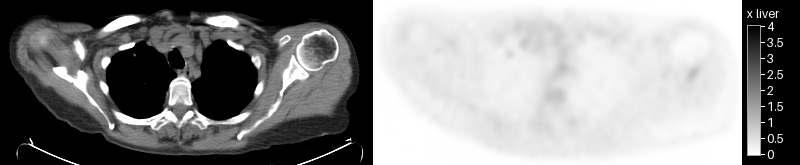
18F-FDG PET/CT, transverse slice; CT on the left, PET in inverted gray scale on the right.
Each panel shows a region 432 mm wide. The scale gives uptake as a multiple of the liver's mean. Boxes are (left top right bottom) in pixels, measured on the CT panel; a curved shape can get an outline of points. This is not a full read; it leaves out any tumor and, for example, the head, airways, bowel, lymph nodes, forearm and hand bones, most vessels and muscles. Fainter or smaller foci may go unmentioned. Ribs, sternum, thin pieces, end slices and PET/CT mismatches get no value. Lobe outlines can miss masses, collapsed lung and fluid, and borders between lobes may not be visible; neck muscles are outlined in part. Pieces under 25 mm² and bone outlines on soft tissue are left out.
The slice passes through the chest.
The left upper lobe is at (192 41 256 119), mean uptake 0.2 times the liver's. The right upper lobe is at (107 42 174 118), mean uptake 0.2 times the liver's. Right thyroid lobe: (170 29 178 32). The left deep back muscles are at (183 123 203 140), mean uptake 0.4 times the liver's. The right deep back muscles are at (153 123 177 141), mean uptake 0.5 times the liver's. Left clavicle: (209 16 237 26). The right clavicle is at (103 17 137 31). The left humerus is at (296 30 338 70), mean uptake 0.1 times the liver's. Left scapula outline 292,56 306,70 307,76 288,85 271,116 239,138 240,132 266,116 278,99 283,85 282,73 and (280 36 289 44): mean uptake 0.4 times the liver's. Right scapula at outline 62,67 70,75 75,75 80,69 88,72 86,89 113,125 111,128 105,116 86,96 53,70 and (65 39 84 58) and (30 31 45 47). The vertebrae (parts of three levels) are at (170 77 189 86) and (169 88 191 104) and (152 111 174 129) and (183 111 192 120) and (192 119 205 128), mean uptake 0.9 times the liver's. Right ribs: (119 41 133 50) and (100 55 109 68) and (98 78 108 94) and outline 165,109 163,116 151,124 129,123 122,120 115,113 133,119 149,119 160,114. Left ribs at (228 40 242 50) and (252 57 259 68) and (254 82 262 95) and outline 195,111 206,119 214,122 225,121 241,114 249,113 235,123 206,123 196,116.